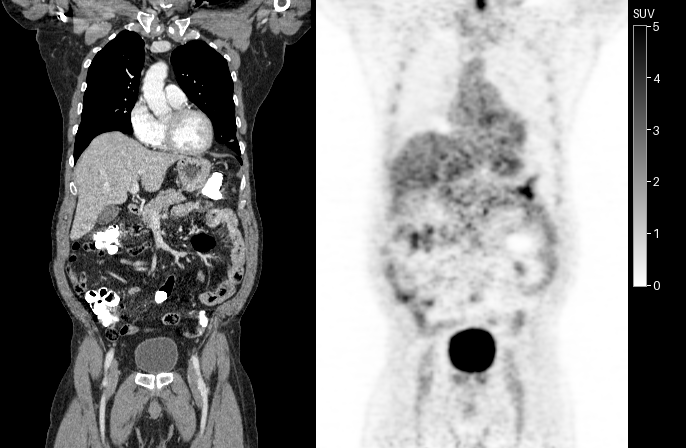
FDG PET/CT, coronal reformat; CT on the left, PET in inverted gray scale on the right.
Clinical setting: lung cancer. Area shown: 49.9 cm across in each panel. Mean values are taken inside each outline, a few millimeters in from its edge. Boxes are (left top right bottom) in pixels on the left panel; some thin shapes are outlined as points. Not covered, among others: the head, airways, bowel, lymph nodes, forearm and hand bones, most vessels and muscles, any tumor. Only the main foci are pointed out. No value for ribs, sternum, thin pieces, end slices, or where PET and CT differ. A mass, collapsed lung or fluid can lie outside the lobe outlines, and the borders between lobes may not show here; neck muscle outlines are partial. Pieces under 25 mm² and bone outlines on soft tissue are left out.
The plane lies in the middle of the trunk.
Structures:
- Urinary bladder: (135 337 176 373); peak above SUV 5, the top of the scale
- Gallbladder: (96 204 119 223); SUVmean 0.8
- Liver: (69 131 184 239); SUVmean 2.2
- Left lower lobe: (237 156 241 163)
- Right lower lobe: outline 103,121 114,121 121,125 126,132 112,129 94,135 76,157 74,163 74,145 77,131; SUVmean 0.6
- Right middle lobe: (77 98 135 133); SUVmean 0.4
- Left upper lobe: (171 41 239 152); SUVmean 0.4
- Right upper lobe: (83 29 143 103); SUVmean 0.3
- Pancreas: (140 188 184 224); SUVmean 1.9
- Stomach: (176 156 210 190); SUVmean 2.2; in or next to it: peak SUV 4.8 in this picture
- Myocardium: (164 108 213 154); SUVmean 2.1
- Right atrium: (129 98 157 145); SUVmean 1.6
- Left ventricle: (175 114 207 149) and (167 114 171 120); SUVmean 2.3
- Right ventricle: (152 121 167 149); SUVmean 1.8
- Aorta: (143 61 170 118); SUVmean 1.9
- Left external iliac or femoral artery: (192 354 204 389)
- Right external iliac or femoral artery: (104 350 112 371)
- Right femoral artery: (103 376 106 383)
- Left femoral vein: (186 362 196 386); SUVmean 1.3
- Right external iliac or femoral vein: (108 360 117 387); SUVmean 1.5
- Portal and splenic vein: (129 181 138 194)
- Main pulmonary artery: (164 84 185 107); SUVmean 1.9
- Left iliopsoas: (202 332 216 375); SUVmean 0.6
- Right iliopsoas: (90 344 103 375)
- Left pubic bone: (157 372 172 389); SUVmean 2.3
- Right pubic bone: (135 373 154 389); SUVmean 2.1
- Left clavicle: (175 18 189 35); SUVmean 1.2
- Right clavicle: (137 11 153 31); SUVmean 1.8
- Left humerus: (274 0 289 10); SUVmean 0.7
- Sternum: (169 28 173 32)
- Right ribs: (124 23 133 27) and (108 33 114 38) and (93 48 100 51) and (83 59 90 66) and (82 82 85 90) and (77 103 81 113) and (72 125 76 133) and (69 155 72 165) and (69 183 75 193)
- Left ribs: (210 43 215 47) and (224 54 229 60) and (230 71 235 79) and (233 95 237 103) and (235 117 239 126) and (239 141 243 152) and (241 175 243 188)
Increased uptake in or close to the urinary bladder lies at (133 328 178 371); peak above SUV 5, the top of the scale.
There is a focus of increased uptake in the lower neck, near the midline (peak above SUV 5, the top of the scale), at (160 0 169 9).
There is increased uptake outside the named organs at (205 185 215 197) (peak above SUV 5, the top of the scale).